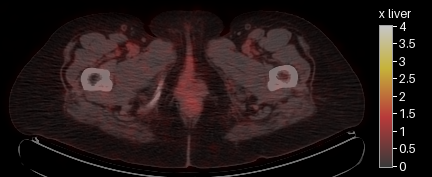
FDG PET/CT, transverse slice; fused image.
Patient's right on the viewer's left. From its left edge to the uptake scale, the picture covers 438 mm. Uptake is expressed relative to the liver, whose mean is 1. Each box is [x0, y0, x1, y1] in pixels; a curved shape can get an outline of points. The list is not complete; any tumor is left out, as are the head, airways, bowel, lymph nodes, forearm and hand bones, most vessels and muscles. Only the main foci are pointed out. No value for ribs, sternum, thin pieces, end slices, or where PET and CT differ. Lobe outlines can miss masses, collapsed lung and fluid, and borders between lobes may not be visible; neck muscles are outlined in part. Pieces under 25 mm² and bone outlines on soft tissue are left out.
The slice passes through the pelvis.
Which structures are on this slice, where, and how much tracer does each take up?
Left gluteus maximus [228, 95, 312, 140]: mean uptake 0.2 times the liver's. The right gluteus maximus is at [68, 97, 151, 140], mean uptake 0.2 times the liver's. Right iliopsoas: [107, 62, 114, 69]. Right inferior pubic (ischiopubic) ramus and ischium at [148, 81, 162, 107]. Left femur, [267, 65, 297, 90], mean uptake 0.3 times the liver's. The right femur is at [80, 68, 111, 91], mean uptake 0.2 times the liver's.